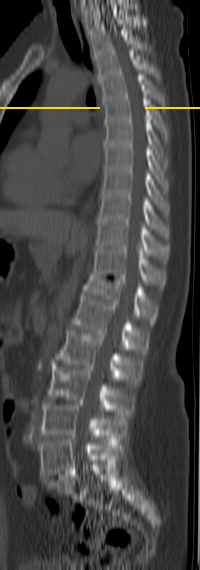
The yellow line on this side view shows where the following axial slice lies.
The line crosses the T5 vertebral body.
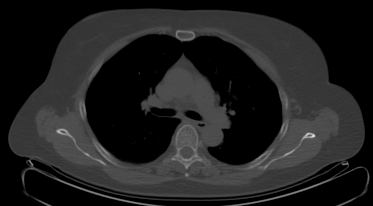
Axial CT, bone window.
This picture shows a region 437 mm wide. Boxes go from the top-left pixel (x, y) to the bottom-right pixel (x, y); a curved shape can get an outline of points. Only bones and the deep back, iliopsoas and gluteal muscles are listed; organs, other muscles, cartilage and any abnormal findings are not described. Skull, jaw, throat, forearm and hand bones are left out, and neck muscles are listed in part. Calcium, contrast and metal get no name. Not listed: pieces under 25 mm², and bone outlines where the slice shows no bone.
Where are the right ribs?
At (89, 64) to (99, 80) and (80, 101) to (85, 119) and (93, 141) to (117, 165).
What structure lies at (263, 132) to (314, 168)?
Left scapula.
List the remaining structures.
Right scapula: (57, 129) to (104, 163)
Left deep back muscles: (190, 163) to (215, 177)
Left ribs: (280, 90) to (287, 108) and (280, 121) to (287, 137) and (246, 150) to (271, 168)
Sternum: (176, 30) to (194, 40)
Right deep back muscles: (158, 162) to (183, 175)
T5 vertebra: (164, 125) to (208, 168)